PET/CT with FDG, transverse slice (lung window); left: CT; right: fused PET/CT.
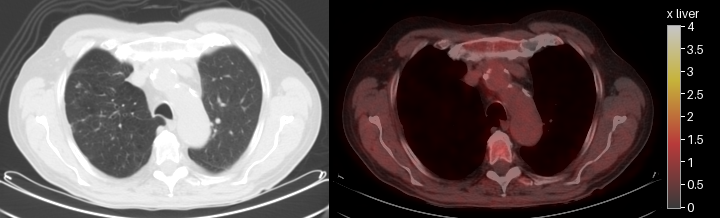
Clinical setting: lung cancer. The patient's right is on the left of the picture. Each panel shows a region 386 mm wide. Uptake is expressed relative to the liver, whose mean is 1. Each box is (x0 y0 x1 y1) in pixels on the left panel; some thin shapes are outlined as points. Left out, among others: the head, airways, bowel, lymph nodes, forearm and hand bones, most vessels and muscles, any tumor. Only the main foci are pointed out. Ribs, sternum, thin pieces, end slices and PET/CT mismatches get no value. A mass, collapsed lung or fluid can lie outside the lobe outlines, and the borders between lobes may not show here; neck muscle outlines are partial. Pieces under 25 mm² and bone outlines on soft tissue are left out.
The slice passes through the chest.
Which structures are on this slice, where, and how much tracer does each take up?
Left lower lobe: (189 156 221 174). Left upper lobe (188 45 262 171): mean uptake 0.2 times the liver's. Right upper lobe (64 47 164 178): mean uptake 0.2 times the liver's. Aorta, (157 69 209 145), mean uptake 0.6 times the liver's. The left deep back muscles are at (175 180 200 196), mean uptake 0.4 times the liver's. Right deep back muscles, (138 180 166 196), mean uptake 0.5 times the liver's. The left scapula is at outline 282,116 291,116 292,119 284,124 278,133 274,149 263,160 257,162 249,169 245,182 237,182 244,177 248,168 254,162 260,160 271,150. Right scapula at outline 40,116 43,116 46,119 48,127 48,138 50,142 55,147 62,159 77,171 79,177 86,184 80,183 78,181 78,177 75,171 66,164 51,147 47,141 46,128 36,120 36,118. The sternum is at (126 37 190 60). Vertebrae (parts of three levels), (160 132 173 138) and (156 137 178 164) and outline 181,169 186,173 176,180 171,191 163,180 153,175 158,171 167,177 171,177 and (189 179 198 184), mean uptake 1.1 times the liver's. Right ribs: (75 44 89 58) and (58 72 65 102) and (70 143 94 175). The left ribs are at (212 34 229 45) and (239 43 250 56) and (261 69 268 96) and (249 123 262 154) and (201 178 224 184).